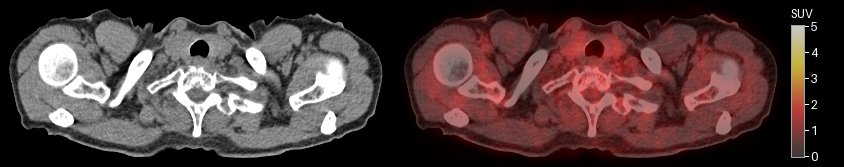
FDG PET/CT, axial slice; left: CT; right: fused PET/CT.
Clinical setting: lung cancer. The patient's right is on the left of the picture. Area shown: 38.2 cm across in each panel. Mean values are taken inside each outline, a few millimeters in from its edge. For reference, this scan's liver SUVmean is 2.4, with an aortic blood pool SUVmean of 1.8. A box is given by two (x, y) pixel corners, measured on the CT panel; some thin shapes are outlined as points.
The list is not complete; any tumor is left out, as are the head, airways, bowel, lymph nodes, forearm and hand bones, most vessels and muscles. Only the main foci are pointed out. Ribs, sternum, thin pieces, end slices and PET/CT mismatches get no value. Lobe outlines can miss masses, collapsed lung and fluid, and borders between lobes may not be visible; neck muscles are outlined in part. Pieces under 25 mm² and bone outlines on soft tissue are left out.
Lower neck and top of the chest.
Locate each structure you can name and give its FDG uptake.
Outlined structures:
Left thyroid lobe: (201, 35)-(218, 57)
Right thyroid lobe: (181, 35)-(200, 58)
Left deep back muscles: (204, 109)-(229, 133); SUVmean about 1.1
Right deep back muscles: (161, 104)-(189, 130); SUVmean about 1.1
Left clavicle: (247, 49)-(266, 76); SUVmean about 0.6
Right clavicle: outline (144, 51) (150, 53) (147, 65) (121, 101) (110, 106) (108, 102) (117, 94) (132, 62); SUVmean about 0.6
Left humerus: (319, 57)-(346, 82)
Right humerus: (38, 43)-(78, 89); SUVmean about 0.5
Left scapula: (289, 72)-(345, 109) and (321, 111)-(336, 133); SUVmean about 1.0
Right scapula: (62, 74)-(109, 103) and (49, 108)-(72, 126); SUVmean about 1.0
Vertebrae (parts of two levels): outline (192, 67) (211, 75) (214, 86) (211, 89) (201, 86) (185, 89) (183, 93) (187, 99) (200, 104) (212, 95) (217, 100) (204, 111) (198, 136) (193, 134) (195, 123) (187, 107) (174, 94) (165, 94) (167, 90) (177, 89) (185, 72) and (213, 94)-(234, 114); SUVmean about 1.5
Right rib: (148, 73)-(176, 93)
Left ribs: (223, 77)-(255, 89) and (230, 95)-(261, 111)